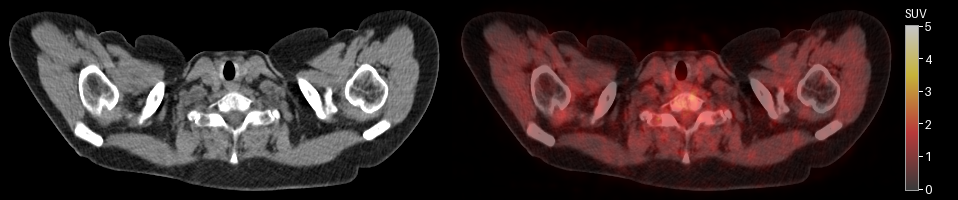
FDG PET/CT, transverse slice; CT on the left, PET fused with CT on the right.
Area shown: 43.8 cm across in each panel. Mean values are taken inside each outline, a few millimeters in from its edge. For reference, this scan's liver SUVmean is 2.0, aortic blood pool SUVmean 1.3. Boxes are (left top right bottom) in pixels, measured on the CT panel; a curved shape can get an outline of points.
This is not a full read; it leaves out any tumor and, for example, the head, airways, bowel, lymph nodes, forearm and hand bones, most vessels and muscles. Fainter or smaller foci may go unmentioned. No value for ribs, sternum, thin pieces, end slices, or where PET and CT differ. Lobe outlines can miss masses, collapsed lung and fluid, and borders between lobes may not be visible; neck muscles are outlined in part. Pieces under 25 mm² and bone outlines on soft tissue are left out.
Level of the thoracic inlet.
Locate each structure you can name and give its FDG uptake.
Anatomy and uptake:
Right thyroid lobe: (212 71 219 86)
Left deep back muscles: (242 126 267 154); SUVmean 1.1
Right deep back muscles: (202 128 227 154); SUVmean 1.1
Left clavicle: outline 301,79 316,91 327,109 329,118 324,119 317,114 301,89 299,83; SUVmean 0.7
Right clavicle: outline 160,83 163,90 155,110 140,124 126,118 128,114 134,117 138,113 152,90; SUVmean 0.8
Left humerus: (345 63 387 112); SUVmean 0.6
Right humerus: (79 64 118 115); SUVmean 0.6
Left scapula: (364 119 388 138) and (324 92 337 115)
Right scapula: (76 121 101 145)
Vertebrae (parts of two levels): (210 94 250 110) and (239 111 274 130) and (196 114 224 125) and (231 154 237 162); SUVmean 1.9
Right rib: (188 112 199 119)
Left rib: (272 112 278 116)